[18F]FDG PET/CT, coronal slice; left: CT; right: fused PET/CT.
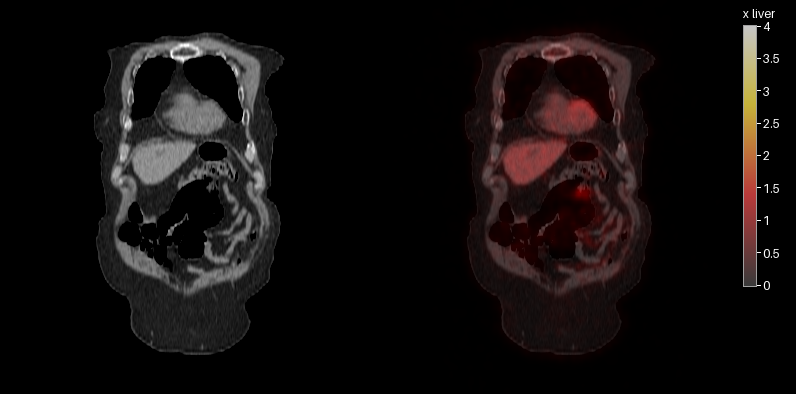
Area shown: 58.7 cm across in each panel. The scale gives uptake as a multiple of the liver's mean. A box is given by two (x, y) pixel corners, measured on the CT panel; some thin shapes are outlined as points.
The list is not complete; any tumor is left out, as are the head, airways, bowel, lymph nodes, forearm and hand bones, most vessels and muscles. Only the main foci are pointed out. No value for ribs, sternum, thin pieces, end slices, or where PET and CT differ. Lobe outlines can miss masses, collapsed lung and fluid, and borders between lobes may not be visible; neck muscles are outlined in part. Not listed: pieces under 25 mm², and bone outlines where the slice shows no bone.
The plane lies in the front part of the trunk.
[{"structure": "liver", "location": "(133, 141)-(195, 183)", "uptake": "here 0.8 times the whole liver's mean"}, {"structure": "right middle lobe", "location": "(133, 94)-(158, 118)"}, {"structure": "left upper lobe", "location": "(184, 56)-(241, 121)", "uptake": "mean uptake 0.2 times the liver's"}, {"structure": "right upper lobe", "location": "(135, 56)-(174, 99)", "uptake": "mean uptake 0.1 times the liver's"}, {"structure": "stomach", "location": "(197, 141)-(228, 158)", "uptake": "mean uptake 0.2 times the liver's"}, {"structure": "myocardium", "location": "(198, 100)-(225, 130)"}, {"structure": "left ventricle", "location": "(205, 109)-(219, 124)", "uptake": "mean uptake 0.7 times the liver's"}, {"structure": "right ventricle", "location": "(167, 91)-(210, 133)", "uptake": "mean uptake 0.6 times the liver's"}, {"structure": "sternum", "location": "(171, 44)-(200, 62)"}, {"structure": "left ribs", "location": "(232, 69)-(236, 74) and (239, 88)-(242, 99) and (242, 109)-(248, 124)"}]